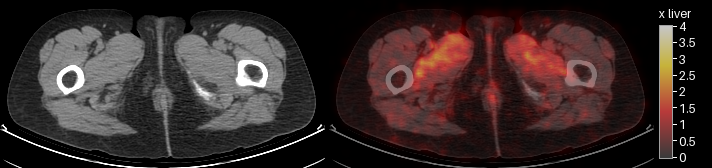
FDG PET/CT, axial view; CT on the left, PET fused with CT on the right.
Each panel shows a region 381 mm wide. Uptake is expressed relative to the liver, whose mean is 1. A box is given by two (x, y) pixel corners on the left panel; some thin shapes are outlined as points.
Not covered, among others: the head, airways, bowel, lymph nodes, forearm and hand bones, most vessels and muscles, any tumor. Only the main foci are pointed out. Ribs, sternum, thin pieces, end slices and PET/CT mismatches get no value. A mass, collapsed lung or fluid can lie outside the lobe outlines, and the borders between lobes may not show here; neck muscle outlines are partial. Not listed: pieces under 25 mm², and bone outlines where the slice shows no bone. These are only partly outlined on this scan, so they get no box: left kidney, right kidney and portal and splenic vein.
Pelvic level.
Left gluteus maximus, (206, 95)-(275, 129), mean uptake 0.4 times the liver's. The right gluteus maximus is at (48, 101)-(128, 134), mean uptake 0.5 times the liver's. Left ischium at (193, 81)-(209, 99). Left femur (236, 59)-(267, 86): mean uptake 0.4 times the liver's. Right femur, (56, 65)-(84, 93), mean uptake 0.4 times the liver's.
Focal uptake in the right thigh, at (91, 53)-(114, 65): peak uptake 2.4 times the liver's mean. There is a focus of increased uptake in the right thigh (peak uptake 2.4 times the liver's mean), at (88, 70)-(92, 75).